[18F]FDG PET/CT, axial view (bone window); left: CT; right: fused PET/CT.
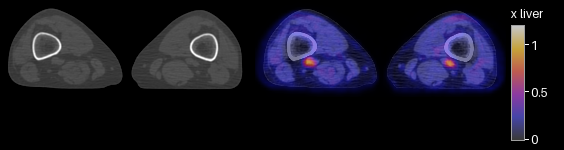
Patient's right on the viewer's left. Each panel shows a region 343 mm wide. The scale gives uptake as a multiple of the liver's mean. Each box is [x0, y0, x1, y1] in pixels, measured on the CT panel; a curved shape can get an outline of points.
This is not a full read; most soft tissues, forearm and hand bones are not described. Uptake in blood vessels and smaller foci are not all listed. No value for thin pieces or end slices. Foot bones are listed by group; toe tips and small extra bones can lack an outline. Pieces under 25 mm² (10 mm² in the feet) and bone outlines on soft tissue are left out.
The slice passes through the thighs.
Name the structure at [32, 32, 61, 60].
Right femur, about 0.1 x liver.
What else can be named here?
Left femur: [189, 33, 218, 61]; about 0.1 x liver